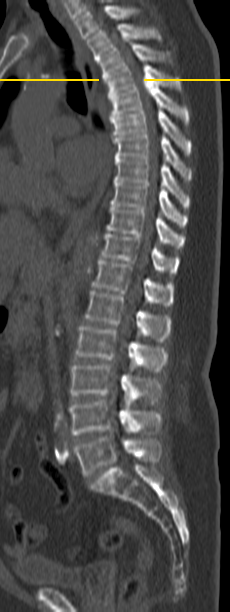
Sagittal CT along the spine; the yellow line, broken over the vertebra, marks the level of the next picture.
The slice is at T4.
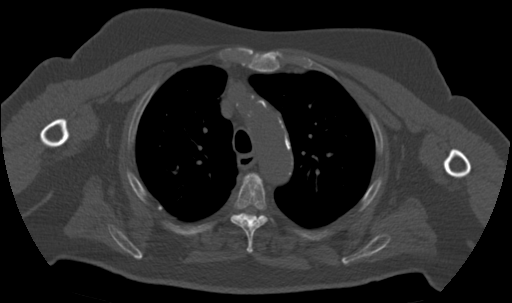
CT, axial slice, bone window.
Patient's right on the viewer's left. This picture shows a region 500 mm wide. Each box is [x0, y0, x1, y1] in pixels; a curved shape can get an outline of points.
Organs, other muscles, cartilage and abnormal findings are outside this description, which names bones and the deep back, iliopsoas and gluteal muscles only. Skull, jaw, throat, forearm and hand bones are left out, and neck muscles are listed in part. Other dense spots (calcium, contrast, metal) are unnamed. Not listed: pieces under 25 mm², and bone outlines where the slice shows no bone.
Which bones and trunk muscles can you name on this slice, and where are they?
[{"structure": "T4 vertebra", "location": "[235, 174, 265, 209] and [237, 220, 258, 251]"}, {"structure": "part of T5", "location": "[232, 213, 267, 225]"}, {"structure": "left 2nd rib", "location": "[313, 63, 336, 78]"}, {"structure": "left 3rd rib", "location": "[371, 114, 382, 153]"}, {"structure": "left 4th rib", "location": "[358, 179, 380, 210]"}, {"structure": "left 5th rib", "location": "[297, 231, 328, 239]"}, {"structure": "right 3rd rib", "location": "outline 154,85 153,93 137,120 133,141 129,144 127,141 129,128 135,110 147,91"}, {"structure": "right 4th rib", "location": "[127, 173, 145, 203]"}, {"structure": "right 5th rib", "location": "[167, 224, 208, 233]"}, {"structure": "sternum", "location": "[246, 52, 279, 72]"}, {"structure": "left humerus", "location": "[443, 148, 470, 177]"}, {"structure": "right humerus", "location": "[40, 118, 69, 146]"}, {"structure": "left scapula", "location": "outline 384,233 389,236 389,240 382,248 370,255 348,262 342,261 344,257 357,253 375,236"}, {"structure": "right scapula", "location": "outline 110,225 118,229 141,252 141,257 135,257 113,238 109,231"}, {"structure": "left deep back muscles", "location": "[255, 227, 291, 253]"}, {"structure": "right deep back muscles", "location": "[208, 227, 243, 252]"}]